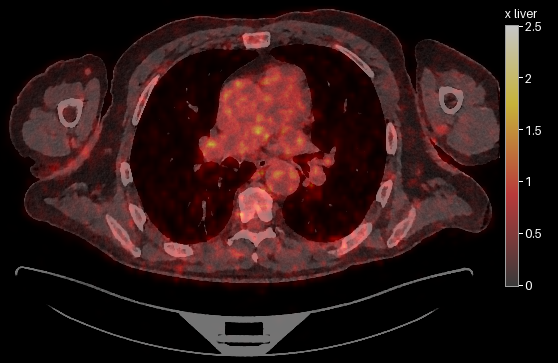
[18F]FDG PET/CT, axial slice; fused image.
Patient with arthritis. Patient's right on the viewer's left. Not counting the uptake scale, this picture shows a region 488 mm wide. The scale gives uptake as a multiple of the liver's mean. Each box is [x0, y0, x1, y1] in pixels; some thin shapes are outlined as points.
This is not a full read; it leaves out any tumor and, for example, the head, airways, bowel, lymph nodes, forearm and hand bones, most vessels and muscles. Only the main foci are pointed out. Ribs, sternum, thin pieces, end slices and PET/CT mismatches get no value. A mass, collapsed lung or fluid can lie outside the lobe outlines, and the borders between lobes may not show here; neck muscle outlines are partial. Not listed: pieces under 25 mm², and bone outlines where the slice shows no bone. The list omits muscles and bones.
Chest.
[{"structure": "left lower lobe", "location": "[284, 176, 372, 241]", "uptake": "mean uptake 0.2 times the liver's"}, {"structure": "right lower lobe", "location": "[146, 163, 256, 243]", "uptake": "mean uptake 0.2 times the liver's"}, {"structure": "left upper lobe", "location": "[273, 44, 386, 200]", "uptake": "mean uptake 0.2 times the liver's"}, {"structure": "right upper lobe", "location": "[129, 49, 257, 209]", "uptake": "mean uptake 0.1 times the liver's"}, {"structure": "aorta", "location": "[221, 78, 259, 114] and [266, 161, 299, 194]", "uptake": "mean uptake 0.8 times the liver's"}, {"structure": "pulmonary artery", "location": "[212, 68, 301, 153] and [314, 168, 324, 183]", "uptake": "mean uptake 0.8 times the liver's"}]